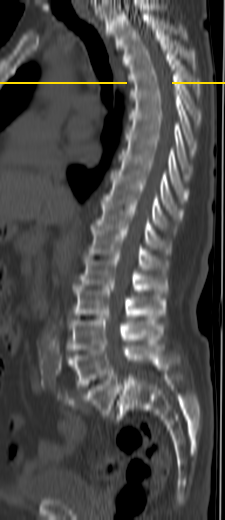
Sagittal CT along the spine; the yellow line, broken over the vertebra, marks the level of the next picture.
The slice is at T5.
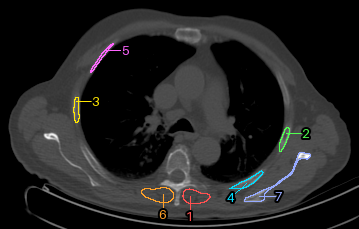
CT, axial slice, bone window.
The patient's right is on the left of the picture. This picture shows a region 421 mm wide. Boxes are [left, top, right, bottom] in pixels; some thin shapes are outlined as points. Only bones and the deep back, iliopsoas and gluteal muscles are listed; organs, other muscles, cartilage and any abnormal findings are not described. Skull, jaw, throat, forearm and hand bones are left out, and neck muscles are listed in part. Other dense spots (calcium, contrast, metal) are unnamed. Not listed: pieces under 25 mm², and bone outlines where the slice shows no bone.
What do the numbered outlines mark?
1: left deep back muscles
2: left 4th rib
3: right 4th rib
4: left 5th rib
5: right 3rd rib
6: right deep back muscles
7: left scapula
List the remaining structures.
Part of T4: [174, 192, 179, 205]
T5 vertebra: [160, 148, 205, 191]
Left 3rd rib: [278, 76, 288, 105]
Right 5th rib: outline 82,147 87,149 110,180 103,177 92,167 84,155
Sternum: [175, 28, 201, 43]
Right scapula: outline 50,132 57,135 64,156 84,170 99,185 92,185 88,176 81,169 72,165 64,158 60,152 58,143 44,136 45,133